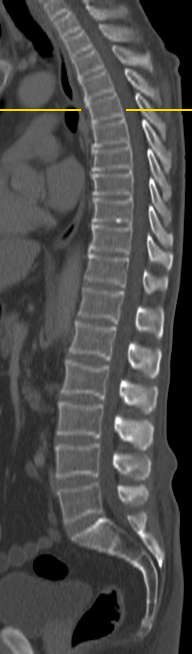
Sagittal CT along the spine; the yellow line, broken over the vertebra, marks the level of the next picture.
The line runs through the body of T5.
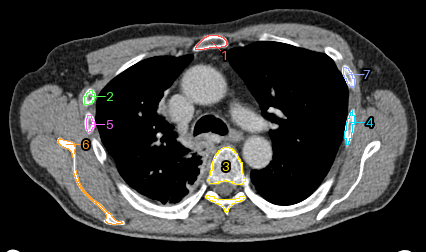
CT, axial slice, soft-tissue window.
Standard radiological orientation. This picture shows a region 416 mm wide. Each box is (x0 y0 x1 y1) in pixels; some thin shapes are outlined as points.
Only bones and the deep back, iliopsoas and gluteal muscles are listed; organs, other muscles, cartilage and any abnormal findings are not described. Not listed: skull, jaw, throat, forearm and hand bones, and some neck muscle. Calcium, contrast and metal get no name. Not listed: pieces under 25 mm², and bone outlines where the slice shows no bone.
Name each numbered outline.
1: sternum
2: right 3rd rib
3: T5 vertebra
4: left 5th rib
5: right 4th rib
6: right scapula
7: left 4th rib
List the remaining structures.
Part of T6: (207 192 217 195)
Left 2nd rib: (261 33 299 46)
Left 3rd rib: (326 48 342 60)
Left 6th rib: outline 246,181 258,197 281,207 299,204 326,182 331,183 319,203 311,209 270,217 246,194 243,187
Right 2nd rib: (116 56 142 74)
Right 5th rib: (93 141 105 163)
Right 6th rib: outline 204,183 204,192 182,218 161,217 138,209 119,188 119,185 125,185 150,204 173,207 190,198
Left scapula: outline 374,141 379,142 379,147 364,161 358,182 345,198 333,205 322,217 317,218 320,211 348,192 359,175 365,148
Left deep back muscles: (232 204 262 226)
Right deep back muscles: (190 204 222 224)